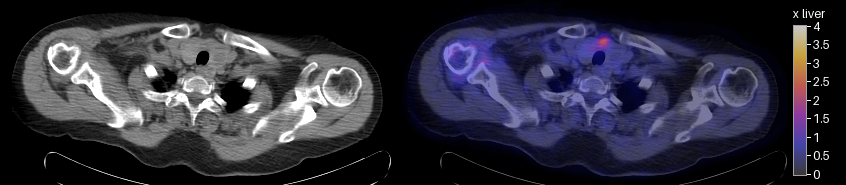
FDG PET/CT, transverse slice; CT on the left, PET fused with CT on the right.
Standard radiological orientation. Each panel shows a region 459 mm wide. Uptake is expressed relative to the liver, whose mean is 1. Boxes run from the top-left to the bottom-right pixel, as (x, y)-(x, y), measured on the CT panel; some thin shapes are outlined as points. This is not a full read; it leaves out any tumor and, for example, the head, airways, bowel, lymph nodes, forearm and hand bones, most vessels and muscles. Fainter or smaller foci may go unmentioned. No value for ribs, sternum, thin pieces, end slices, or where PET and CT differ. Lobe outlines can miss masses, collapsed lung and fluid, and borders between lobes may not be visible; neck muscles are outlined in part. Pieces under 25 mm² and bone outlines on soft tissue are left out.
The slice passes through the thoracic inlet.
Outlined structures:
- Left upper lobe: (224, 84)-(246, 108)
- Right upper lobe: (165, 72)-(173, 80)
- Left thyroid lobe: (205, 42)-(222, 73)
- Right thyroid lobe: (183, 41)-(204, 63); mean uptake 0.8 times the liver's
- Left deep back muscles: (197, 112)-(219, 133); mean uptake 0.5 times the liver's
- Right deep back muscles: (164, 106)-(187, 126); mean uptake 0.4 times the liver's
- Left clavicle: (231, 37)-(268, 55)
- Right clavicle: (162, 25)-(188, 37)
- Left humerus: (322, 67)-(361, 106); mean uptake 0.2 times the liver's
- Right humerus: (48, 42)-(79, 75); mean uptake 0.8 times the liver's
- Left scapula: outline (311, 84) (320, 87) (327, 104) (312, 102) (316, 117) (296, 129) (291, 139) (280, 140) (282, 134) (300, 120) (301, 110) (292, 112) (282, 125) (267, 123) (257, 126) (263, 117) (281, 117) (288, 111) (291, 103) (297, 100) (296, 88) and (309, 63)-(316, 71); mean uptake 0.3 times the liver's
- Right scapula: outline (84, 63) (88, 63) (100, 75) (105, 95) (116, 107) (134, 113) (139, 110) (140, 117) (117, 126) (112, 125) (115, 120) (111, 109) (97, 99) (85, 83) (76, 83) (71, 78); mean uptake 0.5 times the liver's
- Vertebrae (parts of two levels): (183, 76)-(210, 93) and (166, 94)-(187, 107) and (202, 98)-(219, 113) and (183, 101)-(206, 122); mean uptake 0.5 times the liver's
- Right ribs: (144, 59)-(157, 77) and (144, 90)-(177, 101)
- Left ribs: (243, 78)-(254, 89) and (214, 94)-(224, 104) and (243, 103)-(258, 112)
Focal uptake in the lower neck or upper chest, near the midline, next to the right thyroid lobe and the left thyroid lobe, at (201, 36)-(212, 47): peak uptake 2.3 times the liver's mean.